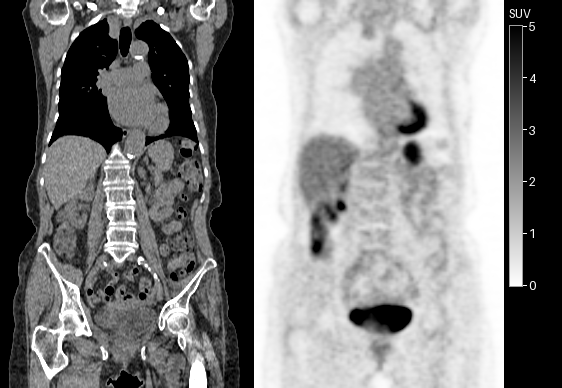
PET/CT with FDG, coronal slice; CT on the left, PET in inverted gray scale on the right.
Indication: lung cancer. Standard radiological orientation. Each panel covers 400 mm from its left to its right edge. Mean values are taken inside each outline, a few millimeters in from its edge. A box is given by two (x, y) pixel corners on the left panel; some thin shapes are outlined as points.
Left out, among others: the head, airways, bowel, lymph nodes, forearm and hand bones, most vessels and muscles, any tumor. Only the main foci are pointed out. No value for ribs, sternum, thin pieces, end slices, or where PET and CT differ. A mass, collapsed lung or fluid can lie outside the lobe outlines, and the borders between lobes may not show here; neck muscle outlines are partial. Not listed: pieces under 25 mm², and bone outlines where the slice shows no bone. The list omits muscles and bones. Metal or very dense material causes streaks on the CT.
The plane lies in the middle of the trunk.
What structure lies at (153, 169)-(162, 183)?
Pancreas.
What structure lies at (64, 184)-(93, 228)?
Right kidney, SUVmean 2.8.
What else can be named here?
Left kidney: (138, 167)-(144, 177)
Aorta: (124, 131)-(144, 156) and (130, 41)-(148, 55); SUVmean 1.9
Right upper lobe: (61, 19)-(116, 81); SUVmean 0.6
Right middle lobe: (58, 79)-(105, 106); SUVmean 0.6
Liver: (45, 137)-(105, 209); SUVmean 2.5
Myocardium: (145, 103)-(169, 134); above SUV 5, the top of the scale
Left atrium: (109, 86)-(152, 125); SUVmean 1.9
Left ventricle: (147, 107)-(159, 125)
Left iliac artery: outline (138, 257) (143, 257) (144, 260) (148, 262) (149, 267) (158, 277) (162, 290) (158, 290) (154, 277) (144, 264) (138, 263)
Left external iliac vein: (156, 291)-(162, 301)
Left upper lobe: (135, 21)-(191, 121); SUVmean 0.6
Right adrenal gland: (90, 174)-(94, 179)
Left iliac vein: (127, 253)-(135, 261)
Stomach: (147, 141)-(173, 170); SUVmean 3.8
Left lower lobe: (145, 122)-(196, 145); SUVmean 0.5
Right iliac vein: outline (100, 255) (106, 255) (106, 260) (99, 266) (90, 288) (86, 290) (86, 277); SUVmean 1.6
Pulmonary artery: (101, 62)-(148, 83); SUVmean 2.0
Right lower lobe: (49, 101)-(121, 151); SUVmean 0.5
Urinary bladder: (114, 302)-(155, 333) and (95, 311)-(110, 327); peak above SUV 5, the top of the scale
Left adrenal gland: (144, 157)-(148, 164)
On PET there is increased uptake at (95, 304)-(156, 331), in or next to the urinary bladder (peak above SUV 5, the top of the scale). On PET there is increased uptake at (59, 217)-(64, 226), (72, 206)-(80, 218) and (83, 201)-(90, 209), in or next to the right kidney (brightest of these: peak above SUV 5, the top of the scale).
There is also increased uptake at (58, 240)-(67, 252) (peak above SUV 5, the top of the scale), outside the named organs.